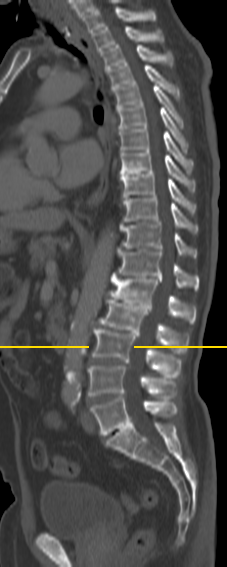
The yellow line on this side view shows where the following axial slice lies.
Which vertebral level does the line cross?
The slice is at L3.
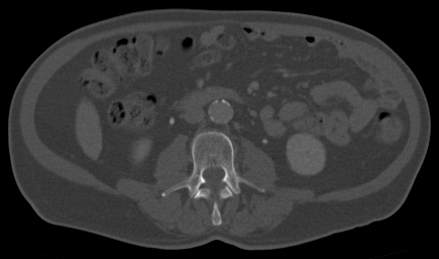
CT, axial slice, bone window.
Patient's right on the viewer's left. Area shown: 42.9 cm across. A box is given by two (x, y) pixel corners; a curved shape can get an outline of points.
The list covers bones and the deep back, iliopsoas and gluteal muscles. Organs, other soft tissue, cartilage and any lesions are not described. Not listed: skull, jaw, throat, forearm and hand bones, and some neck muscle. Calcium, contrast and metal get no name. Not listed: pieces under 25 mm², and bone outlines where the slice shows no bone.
[{"structure": "part of L2", "location": "(212, 204)-(220, 224) and (221, 187)-(231, 197) and (198, 188)-(209, 197)"}, {"structure": "L3 vertebra", "location": "outline (204, 132) (228, 136) (235, 172) (263, 191) (241, 181) (238, 192) (233, 192) (222, 180) (224, 168) (207, 166) (201, 172) (204, 181) (198, 185) (197, 197) (190, 195) (186, 186) (162, 195) (167, 188) (190, 177) (193, 172) (193, 138)"}, {"structure": "left deep back muscles", "location": "(224, 193)-(288, 232)"}, {"structure": "right deep back muscles", "location": "(145, 193)-(208, 232)"}, {"structure": "left psoas", "location": "(242, 141)-(274, 184)"}, {"structure": "right psoas", "location": "(155, 136)-(186, 184)"}]